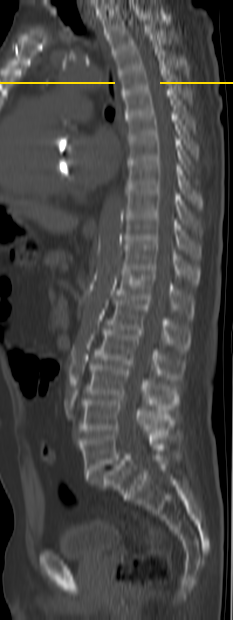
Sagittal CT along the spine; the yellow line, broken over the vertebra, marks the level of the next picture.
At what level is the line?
The line runs through the body of T4.
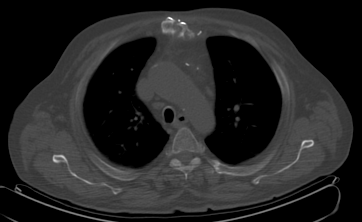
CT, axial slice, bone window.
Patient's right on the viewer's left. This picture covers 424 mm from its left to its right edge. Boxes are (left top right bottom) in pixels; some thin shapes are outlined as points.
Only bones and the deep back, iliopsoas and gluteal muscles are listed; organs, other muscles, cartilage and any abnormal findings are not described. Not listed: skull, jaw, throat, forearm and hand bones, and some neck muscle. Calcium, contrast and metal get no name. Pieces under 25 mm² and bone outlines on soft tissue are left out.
[{"structure": "T4 vertebra", "location": "(172 127 199 153) and (170 162 199 176)"}, {"structure": "part of T5", "location": "(191 158 199 163) and (172 159 179 162) and (207 168 212 172)"}, {"structure": "left 3rd rib", "location": "(230 29 257 45)"}, {"structure": "left 4th rib", "location": "(274 65 288 95)"}, {"structure": "left 5th rib", "location": "outline 204,156 216,160 223,167 248,168 264,164 251,174 231,174 216,170 and (200 148 204 154)"}, {"structure": "right 3rd rib", "location": "outline 107,47 110,48 109,50 89,75 80,96 77,97 76,92 90,63 101,50"}, {"structure": "right 4th rib", "location": "outline 98,160 117,171 127,172 131,179 121,179 109,175 98,167"}, {"structure": "sternum", "location": "(161 18 190 37)"}, {"structure": "left scapula", "location": "outline 305,139 311,139 313,144 303,148 295,162 272,175 261,177 256,183 253,181 260,175 272,174 294,161 300,145"}, {"structure": "right scapula", "location": "outline 55,154 64,155 71,170 79,177 94,183 104,182 120,190 114,193 106,185 94,185 85,182 73,175 64,162 53,161 52,157"}, {"structure": "left deep back muscles", "location": "(190 168 217 187)"}, {"structure": "right deep back muscles", "location": "(153 170 182 190)"}]